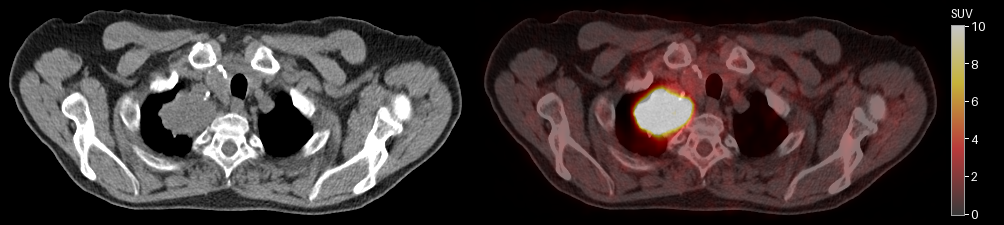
FDG PET/CT, axial view; CT on the left, PET fused with CT on the right.
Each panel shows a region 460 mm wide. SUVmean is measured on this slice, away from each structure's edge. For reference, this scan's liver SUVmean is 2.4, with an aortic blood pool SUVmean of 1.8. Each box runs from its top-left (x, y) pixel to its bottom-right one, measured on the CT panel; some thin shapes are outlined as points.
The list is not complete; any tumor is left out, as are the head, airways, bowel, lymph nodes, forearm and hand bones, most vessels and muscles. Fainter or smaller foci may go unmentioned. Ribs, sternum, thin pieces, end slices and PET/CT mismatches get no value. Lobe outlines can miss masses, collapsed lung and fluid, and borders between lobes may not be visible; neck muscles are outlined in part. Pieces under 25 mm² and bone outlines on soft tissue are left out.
Lower neck and top of the chest.
Outlined structures:
- Upper lobe of the left lung: (259, 96) to (311, 155); mean SUV 0.5, well below the liver
- Upper lobe of the right lung: outline (153, 96) (159, 96) (155, 115) (164, 131) (162, 147) (183, 153) (156, 150) (142, 135) (142, 108)
- Left lobe of the thyroid: (231, 66) to (261, 91)
- Right lobe of the thyroid: (205, 66) to (230, 102); mean SUV 2.0, below the liver
- Left paraspinal muscles: (235, 162) to (266, 192); mean SUV 0.9
- Right paraspinal muscles: (189, 159) to (221, 187); mean SUV 1.1
- Left clavicle: (250, 46) to (280, 74); mean SUV 1.4
- Right clavicle: (186, 44) to (216, 68); mean SUV 1.4
- Left humerus: (386, 93) to (411, 124)
- Left scapula: outline (381, 107) (388, 110) (402, 129) (385, 140) (388, 159) (375, 183) (356, 192) (355, 186) (369, 171) (366, 160) (359, 159) (328, 173) (362, 149); mean SUV 1.0
- Right scapula: outline (73, 93) (85, 97) (96, 135) (114, 156) (94, 145) (88, 148) (87, 163) (94, 173) (93, 178) (81, 170) (72, 140) (77, 126) (62, 111) (64, 99); mean SUV 0.9
- Vertebrae (parts of two levels): (212, 114) to (248, 135) and outline (216, 132) (224, 136) (243, 136) (246, 144) (258, 154) (257, 159) (251, 156) (242, 159) (227, 176) (225, 169) (212, 156) (201, 153); mean SUV 1.4
- Right ribs: (150, 72) to (177, 90) and (121, 99) to (140, 130) and (193, 132) to (210, 147) and (136, 148) to (175, 168)
- Left ribs: (290, 91) to (314, 116) and (304, 131) to (328, 155) and (250, 136) to (263, 149)
An area of increased uptake lies in the chest, right of the midline, next to the upper lobe of the right lung and the right lobe of the thyroid, covering (156, 84) to (220, 143); peak above the display maximum of SUV 10.